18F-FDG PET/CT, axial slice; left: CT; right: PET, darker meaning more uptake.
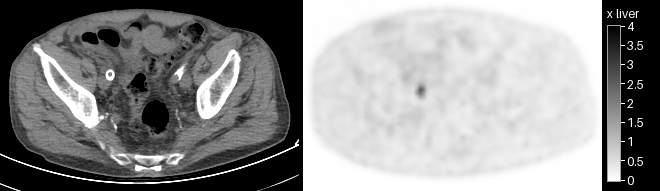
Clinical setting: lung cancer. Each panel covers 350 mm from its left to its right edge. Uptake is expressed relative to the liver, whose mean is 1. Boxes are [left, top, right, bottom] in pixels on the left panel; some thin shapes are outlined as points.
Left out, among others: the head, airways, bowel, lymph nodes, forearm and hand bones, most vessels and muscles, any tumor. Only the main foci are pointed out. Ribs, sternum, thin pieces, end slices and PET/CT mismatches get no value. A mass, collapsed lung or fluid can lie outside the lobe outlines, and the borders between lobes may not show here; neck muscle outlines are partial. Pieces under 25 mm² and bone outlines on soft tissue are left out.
Pelvic level.
Left external iliac artery at [172, 67, 183, 81]. Right iliac artery at [106, 70, 113, 79]. Left external iliac vein: [178, 74, 191, 88]. Right iliac vein at [98, 76, 109, 89]. Left gluteus maximus, outline 270,108 274,110 275,126 269,135 193,162 185,161 197,148 214,137 246,124, mean uptake 0.4 times the liver's. Right gluteus maximus outline 24,116 102,152 111,162 103,164 39,146 28,136 22,121: mean uptake 0.5 times the liver's. Left gluteus medius, outline 260,52 264,52 269,61 271,107 257,116 244,118 227,126 221,125 221,119 251,93 256,82 255,62, mean uptake 0.4 times the liver's. The right gluteus medius is at outline 21,62 27,68 36,95 71,130 54,121 33,119 21,110 16,96 16,67, mean uptake 0.5 times the liver's. Left gluteus minimus, outline 250,51 257,53 250,84 239,99 225,109 226,102 240,80 244,58, mean uptake 0.4 times the liver's. Right gluteus minimus, outline 31,54 35,56 46,83 69,109 70,116 54,107 38,92 28,68 28,57, mean uptake 0.5 times the liver's. Left iliopsoas, [192, 35, 239, 82], mean uptake 0.3 times the liver's. Right iliopsoas, [44, 44, 95, 88], mean uptake 0.4 times the liver's. Left ilium [197, 51, 239, 118]: mean uptake 0.4 times the liver's. Right ilium outline 34,44 53,59 75,83 93,96 99,117 93,127 87,127 76,117 51,88 41,58 33,48: mean uptake 0.6 times the liver's. The sacrum is at [110, 150, 183, 170], mean uptake 0.4 times the liver's.
Further areas of uptake in the abdomen or pelvis: [116, 87, 120, 93]; peak uptake 2.6 times the liver's mean.